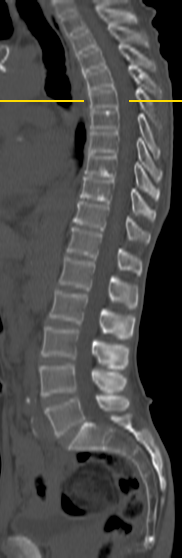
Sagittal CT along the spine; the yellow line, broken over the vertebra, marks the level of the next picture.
The slice is at T6.
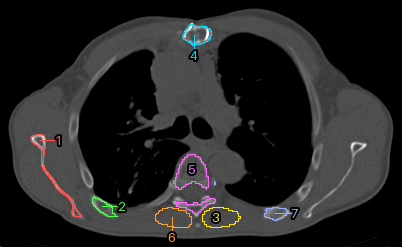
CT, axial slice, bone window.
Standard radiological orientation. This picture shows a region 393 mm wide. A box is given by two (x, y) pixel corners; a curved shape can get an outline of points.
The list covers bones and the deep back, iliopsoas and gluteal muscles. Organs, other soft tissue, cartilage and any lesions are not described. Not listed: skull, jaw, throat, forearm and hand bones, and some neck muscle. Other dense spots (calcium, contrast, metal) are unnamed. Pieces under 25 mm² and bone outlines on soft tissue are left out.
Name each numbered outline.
1: right scapula
2: right 6th rib
3: left deep back muscles
4: sternum
5: T6 vertebra
6: right deep back muscles
7: left 6th rib
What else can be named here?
Left 3rd rib: outline (299, 65) (302, 67) (305, 78) (317, 98) (320, 115) (316, 133) (313, 126) (313, 111) (309, 90)
Left 4th rib: (312, 146)-(321, 168)
Left 5th rib: (298, 183)-(311, 200)
Right 3rd rib: (90, 57)-(115, 87)
Right 4th rib: (69, 114)-(78, 141)
Right 5th rib: (81, 165)-(92, 187)
Right 7th rib: (150, 181)-(174, 206)
Left scapula: outline (354, 141) (365, 143) (365, 147) (354, 156) (350, 171) (341, 184) (312, 209) (311, 215) (305, 217) (303, 214) (333, 189) (348, 170) (351, 163) (350, 144)